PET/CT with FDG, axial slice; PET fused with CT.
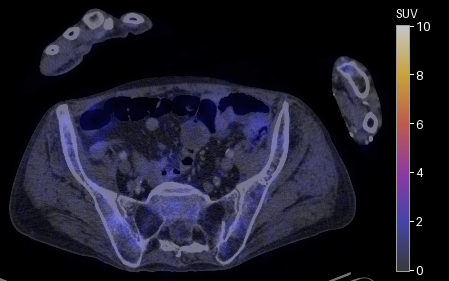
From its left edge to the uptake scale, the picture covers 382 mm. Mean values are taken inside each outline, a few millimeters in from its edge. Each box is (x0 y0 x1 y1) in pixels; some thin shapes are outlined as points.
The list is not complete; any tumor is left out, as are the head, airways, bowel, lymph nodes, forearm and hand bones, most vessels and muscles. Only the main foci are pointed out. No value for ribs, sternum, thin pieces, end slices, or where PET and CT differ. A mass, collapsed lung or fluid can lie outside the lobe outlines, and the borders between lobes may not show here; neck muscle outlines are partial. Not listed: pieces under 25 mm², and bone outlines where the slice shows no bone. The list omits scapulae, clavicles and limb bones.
The slice passes through the pelvis.
The left iliac artery is at (225 149 233 157). Right iliac artery at (119 152 126 158). Left iliac vein at (221 156 232 169). The right iliac vein is at (119 159 130 172). The left deep back muscles are at (196 256 207 260). Right deep back muscles at (147 250 173 263). Left gluteus maximus outline 313,198 329,201 330,209 326,215 250,249 251,241 265,225: SUVmean 0.4. Right gluteus maximus outline 47,213 60,213 86,225 103,239 110,254 102,254 54,228 45,220: SUVmean 0.4. The left gluteus medius is at outline 305,119 317,125 323,138 334,173 332,183 324,191 299,197 258,223 264,205 301,168 310,154, SUVmean 0.6. Right gluteus medius outline 37,141 43,145 47,168 53,177 89,202 100,219 100,228 66,209 37,203 31,197 28,165: SUVmean 0.5. Left gluteus minimus outline 295,112 304,118 306,148 294,172 283,183 271,188 271,182 281,171 290,152 290,118: SUVmean 0.4. The right gluteus minimus is at outline 53,121 64,163 81,189 64,180 51,166 47,139, SUVmean 0.6. The left iliopsoas is at (233 130 270 175), SUVmean 0.5. Right iliopsoas (77 142 117 186): SUVmean 0.4. Left hip bone, outline 284,102 287,102 289,126 283,166 267,187 243,248 232,260 221,263 216,255 239,209 238,185 257,175 267,163 276,121, SUVmean 0.9. The right hip bone is at outline 62,104 67,105 76,151 84,172 96,184 117,195 118,212 140,244 141,258 137,266 125,265 119,258 94,199 68,168 56,112, SUVmean 1.1. The sacrum is at (118 182 237 255), SUVmean 0.9.